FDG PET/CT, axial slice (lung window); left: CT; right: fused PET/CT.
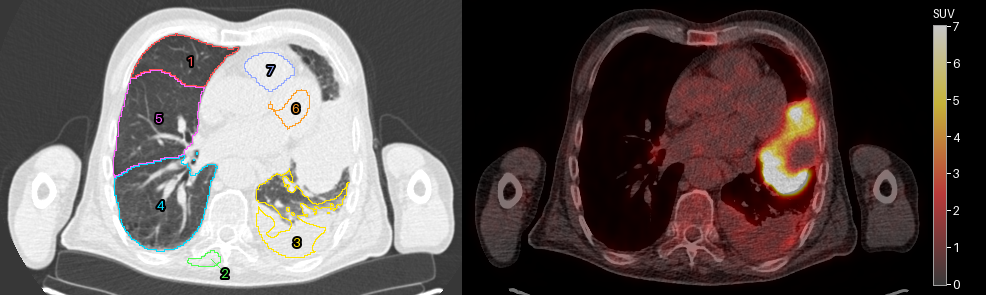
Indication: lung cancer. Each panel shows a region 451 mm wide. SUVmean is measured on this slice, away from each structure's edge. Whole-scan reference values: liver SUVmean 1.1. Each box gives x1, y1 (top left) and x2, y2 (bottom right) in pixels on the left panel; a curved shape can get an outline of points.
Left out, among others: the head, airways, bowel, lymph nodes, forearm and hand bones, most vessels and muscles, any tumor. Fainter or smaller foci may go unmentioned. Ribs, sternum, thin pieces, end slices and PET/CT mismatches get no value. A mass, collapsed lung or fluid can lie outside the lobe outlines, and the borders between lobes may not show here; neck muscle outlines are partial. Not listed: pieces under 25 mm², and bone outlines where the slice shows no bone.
The slice passes through the chest.
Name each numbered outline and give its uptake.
1: right upper lobe, SUVmean 0.2, well below the liver
2: right deep back muscles, SUVmean 0.6
3: left lower lobe, SUVmean 0.9, below the liver
4: right lower lobe, SUVmean 0.3, well below the liver
5: right middle lobe, SUVmean 0.2, well below the liver
6: left ventricle, SUVmean 0.8, below the liver
7: right ventricle, SUVmean 0.8, below the liver
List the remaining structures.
Left upper lobe: outline 290,44 314,50 327,59 339,95 322,100 315,75 301,62; SUVmean 0.5, below the liver
Myocardium: x1=270 y1=76 x2=321 y2=135; SUVmean 0.8, below the liver
Left atrium: x1=211 y1=115 x2=287 y2=155; SUVmean 1.0, similar to the liver
Right atrium: x1=199 y1=72 x2=220 y2=117
Aorta: x1=215 y1=76 x2=257 y2=112 and x1=218 y1=158 x2=255 y2=186; SUVmean 1.1, similar to the liver
Left deep back muscles: x1=231 y1=253 x2=269 y2=271; SUVmean 0.5
Left humerus: x1=407 y1=169 x2=430 y2=202; SUVmean 0.3
Right humerus: x1=32 y1=172 x2=55 y2=207; SUVmean 0.3
Sternum: x1=217 y1=29 x2=253 y2=45
Vertebrae (parts of two levels): x1=193 y1=190 x2=257 y2=260 and x1=221 y1=249 x2=229 y2=260; SUVmean 1.3
Right ribs: x1=124 y1=47 x2=144 y2=88 and x1=109 y1=122 x2=115 y2=146 and x1=104 y1=157 x2=112 y2=178 and x1=105 y1=186 x2=114 y2=208 and x1=113 y1=216 x2=125 y2=241 and x1=139 y1=252 x2=168 y2=263
Left ribs: x1=326 y1=49 x2=347 y2=83 and x1=353 y1=119 x2=358 y2=151 and x1=353 y1=163 x2=361 y2=183 and x1=346 y1=192 x2=357 y2=212 and x1=334 y1=221 x2=346 y2=245 and x1=243 y1=228 x2=252 y2=240 and x1=285 y1=259 x2=319 y2=271
An area of increased uptake lies in the chest, left of the midline, next to the left lower lobe and the myocardium, covering x1=290 y1=99 x2=351 y2=198; peak above SUV 7, the top of the scale.